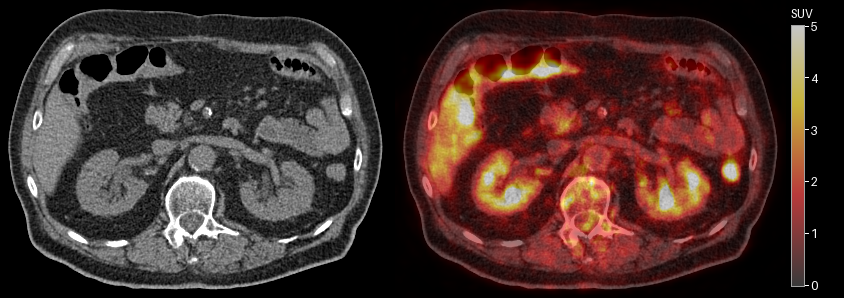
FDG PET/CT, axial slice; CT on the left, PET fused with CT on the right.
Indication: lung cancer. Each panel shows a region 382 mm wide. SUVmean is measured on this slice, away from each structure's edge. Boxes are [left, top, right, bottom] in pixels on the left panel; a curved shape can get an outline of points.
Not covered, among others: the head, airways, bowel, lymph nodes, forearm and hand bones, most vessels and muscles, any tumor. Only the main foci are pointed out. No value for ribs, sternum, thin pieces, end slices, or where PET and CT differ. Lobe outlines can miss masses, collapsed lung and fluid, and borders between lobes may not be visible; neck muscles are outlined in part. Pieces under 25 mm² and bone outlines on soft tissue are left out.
The slice passes through the abdomen.
Structures:
Left kidney: [240, 162, 315, 219]; SUVmean 3.3
Right kidney: [75, 150, 147, 215]; SUVmean 3.2
Liver: [32, 87, 79, 193]; SUVmean 2.9 outside the focus
Pancreas: [157, 102, 191, 132]; SUVmean 2.2
Aorta: [188, 145, 216, 169]; SUVmean 1.6
Inferior vena cava: [152, 139, 176, 155]; SUVmean 1.2
Left deep back muscles: [200, 236, 272, 270]; SUVmean 1.2
Right deep back muscles: [126, 240, 185, 269]; SUVmean 1.3
Vertebra: [162, 176, 238, 246]; SUVmean 2.5
Right ribs: [34, 111, 41, 129] and [28, 176, 36, 195] and [68, 231, 85, 243] and [106, 240, 127, 246]
Left ribs: [343, 110, 350, 115] and [354, 148, 361, 169] and [316, 220, 332, 233] and [279, 236, 298, 243]
Increased uptake in or close to the left kidney lies at [264, 185, 278, 209] and [293, 173, 303, 190]; brightest of these: peak above SUV 5, the top of the scale. On PET there is increased uptake at [89, 171, 98, 184] and [104, 187, 130, 204], in or next to the right kidney (highest among them: peak above SUV 5, the top of the scale).
Focal uptake at the edge of the liver, at [63, 99, 78, 124]: peak above SUV 5, the top of the scale.
There is increased uptake outside the named organs at [137, 64, 164, 75], [329, 164, 341, 178] and [106, 70, 119, 77] (highest among them: peak above SUV 5, the top of the scale).